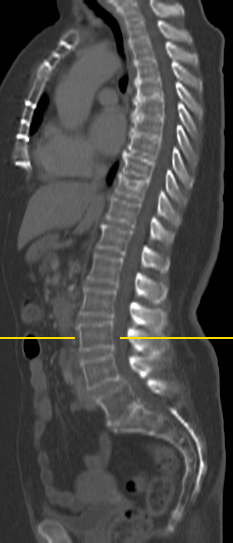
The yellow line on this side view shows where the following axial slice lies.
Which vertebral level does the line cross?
The line runs through the body of L3.
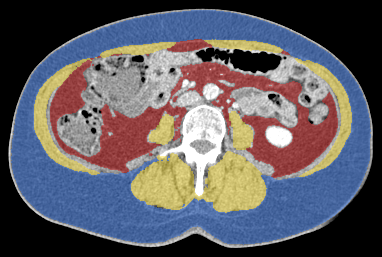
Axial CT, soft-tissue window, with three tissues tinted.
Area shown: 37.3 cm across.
Tissue areas on this L3 slice:
Yellow: skeletal muscle, 103 cm²
Red: visceral fat, 107 cm²
Blue: subcutaneous fat, 260 cm²